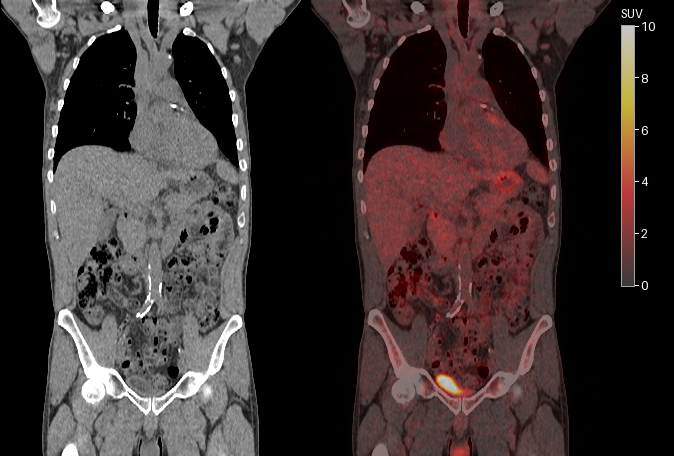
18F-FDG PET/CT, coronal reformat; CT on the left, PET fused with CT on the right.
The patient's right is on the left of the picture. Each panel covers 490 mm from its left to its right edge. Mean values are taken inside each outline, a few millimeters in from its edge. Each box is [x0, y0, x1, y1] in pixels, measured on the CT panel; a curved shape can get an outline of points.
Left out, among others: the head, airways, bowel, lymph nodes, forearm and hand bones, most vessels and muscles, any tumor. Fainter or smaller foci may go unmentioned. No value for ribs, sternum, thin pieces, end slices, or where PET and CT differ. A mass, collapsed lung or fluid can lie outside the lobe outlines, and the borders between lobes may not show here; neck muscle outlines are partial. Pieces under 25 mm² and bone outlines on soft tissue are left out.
The plane lies in the middle of the trunk.
Bladder, [126, 375, 164, 395], peak above the display maximum of SUV 10. Gallbladder [98, 210, 115, 239]: mean SUV 1.4, below the liver. Liver [53, 146, 187, 269]: mean SUV 1.7. Lower lobe of the left lung [218, 139, 237, 164]: mean SUV 0.4, well below the liver. Lower lobe of the right lung [53, 107, 129, 172]: mean SUV 0.3, well below the liver. The middle lobe of the right lung is at [75, 101, 135, 134], mean SUV 0.4, well below the liver. Upper lobe of the left lung, [173, 34, 234, 142], mean SUV 0.4, well below the liver. Upper lobe of the right lung [63, 28, 135, 106]: mean SUV 0.4, well below the liver. Pancreas, [166, 193, 194, 211] and [126, 214, 143, 239], mean SUV 1.9, similar to the liver. The spleen is at [216, 161, 236, 183], mean SUV 1.8, similar to the liver. The stomach with its contents is at [179, 171, 213, 198], mean SUV 2.4, above the liver. Left lobe of the thyroid, [158, 0, 167, 18], mean SUV 1.4, below the liver. Right lobe of the thyroid: [139, 0, 147, 18]. Heart muscle outline 178,114 187,114 212,133 217,146 213,160 207,164 190,164 182,160 171,159 166,155 164,141 173,152 188,160 204,160 211,153 211,143 204,131 192,123 181,121 177,117: mean SUV 1.8, similar to the liver. The right atrium is at [130, 114, 159, 155], mean SUV 1.1, below the liver. Left ventricle [165, 118, 210, 159]: mean SUV 1.4, below the liver. Aorta, [148, 235, 161, 295] and [149, 53, 170, 82] and [155, 105, 170, 119], mean SUV 1.1, below the liver. Left common iliac artery at [155, 295, 163, 309]. Left iliac artery at [178, 347, 184, 357]. The right common iliac artery is at [136, 295, 154, 316], mean SUV 1.3, below the liver. Right iliac artery: [117, 328, 128, 348]. Left external iliac vein, [178, 357, 186, 372], mean SUV 1.0, below the liver. Right iliac vein at [115, 347, 123, 363]. The IVC is at [131, 154, 148, 168]. Portal or splenic vein at [110, 195, 132, 207]. Pulmonary artery, [153, 79, 178, 100], mean SUV 1.1, below the liver. Left gluteus medius [229, 336, 246, 380]: mean SUV 0.7. Right gluteus medius, [49, 340, 64, 387], mean SUV 0.7. The left gluteus minimus is at [223, 336, 236, 384], mean SUV 0.6. The right gluteus minimus is at [65, 332, 76, 374], mean SUV 0.6. Left iliopsoas muscle, [183, 315, 225, 369] and [206, 394, 225, 421], mean SUV 0.6. Right iliopsoas muscle [76, 315, 116, 367] and [77, 407, 95, 425]: mean SUV 0.6. Left iliac bone, acetabulum and pubis outline 232,315 239,315 241,326 229,334 223,347 222,359 217,371 213,374 207,374 206,372 201,379 201,384 194,393 187,397 173,397 155,416 152,410 153,398 163,396 171,388 175,387 183,373 199,372 203,375 207,371 216,343: mean SUV 1.2. The right pelvic bone is at outline 65,308 71,313 79,333 83,336 93,359 98,365 103,368 112,368 135,394 141,398 148,398 150,404 146,414 126,395 113,397 107,393 105,386 103,387 97,380 86,376 84,366 77,352 76,343 70,332 58,324 59,312, mean SUV 1.1. The left clavicle is at [180, 2, 192, 16], mean SUV 0.4. Right clavicle [101, 2, 112, 12]: mean SUV 0.3. Left femur: [202, 385, 211, 395]. Right femur, [81, 379, 104, 402] and [62, 443, 77, 455], mean SUV 0.6. The right humerus is at [32, 0, 59, 27], mean SUV 0.6. Right ribs: [107, 26, 120, 33] and [87, 36, 95, 44] and [73, 58, 78, 68] and [63, 79, 68, 89] and [58, 99, 62, 110] and [52, 126, 57, 136] and [48, 148, 53, 159] and [48, 171, 51, 181] and [51, 201, 54, 211]. Left ribs at [183, 28, 194, 35] and [207, 43, 213, 53] and [221, 68, 226, 78] and [230, 90, 234, 100] and [232, 114, 236, 127] and [237, 139, 241, 149] and [239, 160, 246, 170] and [242, 186, 245, 198] and [237, 212, 243, 226].
On PET there is increased uptake at [126, 373, 153, 395], in or next to the bladder (peak above the display maximum of SUV 10).
Focal uptake in the region below the hip bones, near the midline, at [148, 450, 151, 451]: SUV up to 4.1 here.